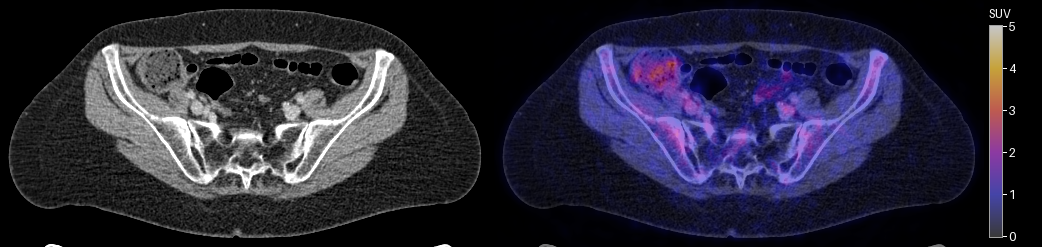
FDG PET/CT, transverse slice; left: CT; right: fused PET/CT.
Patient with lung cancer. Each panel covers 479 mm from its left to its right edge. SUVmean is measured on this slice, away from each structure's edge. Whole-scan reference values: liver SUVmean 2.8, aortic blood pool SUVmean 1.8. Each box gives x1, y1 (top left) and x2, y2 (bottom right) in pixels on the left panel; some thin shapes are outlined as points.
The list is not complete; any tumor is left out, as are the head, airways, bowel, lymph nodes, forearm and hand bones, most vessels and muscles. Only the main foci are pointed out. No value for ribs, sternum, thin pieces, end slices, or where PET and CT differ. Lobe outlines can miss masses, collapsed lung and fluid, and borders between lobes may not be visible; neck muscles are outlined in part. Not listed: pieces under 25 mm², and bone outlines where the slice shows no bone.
Pelvic level.
Left iliac artery at x1=297 y1=93 x2=302 y2=101. Right iliac artery: x1=186 y1=90 x2=194 y2=98. Left iliac vein: x1=285 y1=104 x2=301 y2=118. The right iliac vein is at x1=191 y1=101 x2=202 y2=114. Left deep back muscles x1=254 y1=178 x2=281 y2=197: SUVmean about 0.4. Right deep back muscles, x1=209 y1=176 x2=239 y2=195, SUVmean about 0.6. Left gluteus maximus, outline 366,149 373,149 373,155 362,168 317,191 291,194 292,189 307,183 320,170, SUVmean about 0.6. The right gluteus maximus is at outline 115,141 128,142 173,167 197,187 199,194 183,191 138,165 115,149, SUVmean about 0.7. Left gluteus medius outline 395,75 401,76 405,82 401,125 384,137 325,161 326,153 352,126 382,108: SUVmean about 0.8. Right gluteus medius, outline 89,75 96,76 105,97 115,109 139,122 164,146 167,158 152,154 128,138 98,128 89,120 85,109 85,82, SUVmean about 0.8. The right gluteus minimus is at outline 100,62 104,62 107,67 114,91 134,115 118,108 109,97 101,78. The left iliopsoas is at outline 369,66 373,67 370,88 358,105 345,114 314,117 300,103 306,92 319,90 324,95 325,105 330,106 343,93 359,85, SUVmean about 0.8. The right iliopsoas is at x1=125 y1=73 x2=187 y2=115, SUVmean about 1.1. Left ilium, outline 377,50 393,55 385,70 379,97 331,142 308,177 299,182 286,182 289,173 293,173 302,161 300,149 305,140 306,124 317,119 342,118 368,94, SUVmean about 1.3. Right ilium, outline 111,44 117,46 117,61 125,85 140,105 154,115 177,116 187,122 193,144 191,155 204,176 201,183 185,174 155,130 115,91 101,51, SUVmean about 1.4. The sacrum is at x1=189 y1=121 x2=305 y2=188, SUVmean about 0.8.